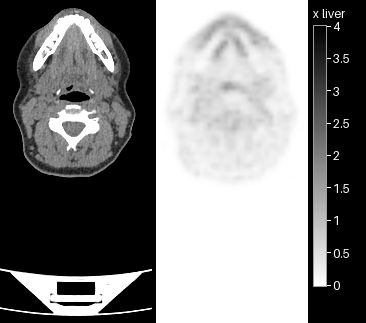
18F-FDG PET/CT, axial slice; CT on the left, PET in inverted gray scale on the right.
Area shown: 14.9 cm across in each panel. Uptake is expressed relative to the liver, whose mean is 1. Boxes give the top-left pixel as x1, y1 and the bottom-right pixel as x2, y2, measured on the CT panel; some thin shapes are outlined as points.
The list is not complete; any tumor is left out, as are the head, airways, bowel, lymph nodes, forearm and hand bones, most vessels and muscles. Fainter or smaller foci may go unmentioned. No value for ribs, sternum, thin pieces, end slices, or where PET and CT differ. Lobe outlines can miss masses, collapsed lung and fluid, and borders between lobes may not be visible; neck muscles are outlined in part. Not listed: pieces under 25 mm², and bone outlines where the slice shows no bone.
Level of the middle cervical spine.
[{"structure": "cervical vertebrae (parts of two levels)", "location": "x1=66 y1=105 x2=79 y2=109 and x1=49 y1=111 x2=97 y2=149"}]
Focal uptake at the level of the middle of the neck, near the midline, in front of the spine, at x1=68 y1=84 x2=76 y2=88: peak uptake 1.6 times the liver's mean.